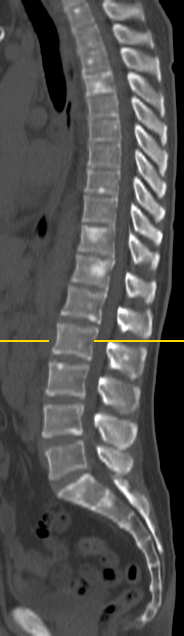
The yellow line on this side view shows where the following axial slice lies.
The slice is at L2.
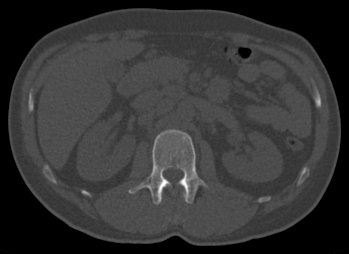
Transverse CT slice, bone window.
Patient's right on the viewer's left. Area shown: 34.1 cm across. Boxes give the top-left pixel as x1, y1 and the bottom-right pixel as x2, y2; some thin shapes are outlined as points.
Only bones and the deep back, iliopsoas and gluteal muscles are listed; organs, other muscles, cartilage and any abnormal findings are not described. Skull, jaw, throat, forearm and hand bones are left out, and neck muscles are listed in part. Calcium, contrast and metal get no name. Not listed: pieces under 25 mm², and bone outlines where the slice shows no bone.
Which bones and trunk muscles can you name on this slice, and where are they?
L2: x1=129 y1=130 x2=206 y2=204. Left rib 10 at x1=314 y1=91 x2=319 y2=106. The left rib 11 is at x1=297 y1=167 x2=309 y2=184. Left rib 12: x1=259 y1=196 x2=270 y2=201. Right rib 10 at x1=29 y1=90 x2=32 y2=110. Right rib 11: x1=43 y1=165 x2=55 y2=183. Left paraspinal muscles at x1=182 y1=193 x2=250 y2=233. Right paraspinal muscles: x1=99 y1=193 x2=170 y2=230. The left psoas muscle is at x1=200 y1=142 x2=215 y2=178. The right psoas muscle is at x1=133 y1=143 x2=147 y2=176.